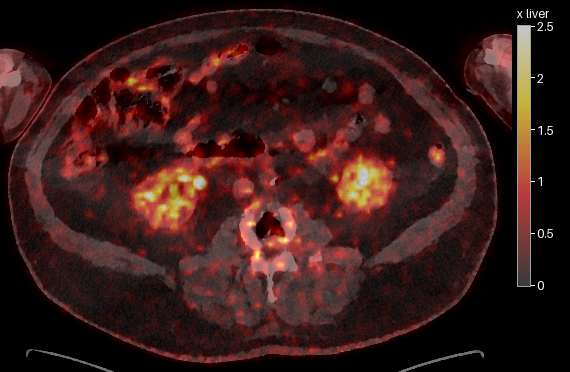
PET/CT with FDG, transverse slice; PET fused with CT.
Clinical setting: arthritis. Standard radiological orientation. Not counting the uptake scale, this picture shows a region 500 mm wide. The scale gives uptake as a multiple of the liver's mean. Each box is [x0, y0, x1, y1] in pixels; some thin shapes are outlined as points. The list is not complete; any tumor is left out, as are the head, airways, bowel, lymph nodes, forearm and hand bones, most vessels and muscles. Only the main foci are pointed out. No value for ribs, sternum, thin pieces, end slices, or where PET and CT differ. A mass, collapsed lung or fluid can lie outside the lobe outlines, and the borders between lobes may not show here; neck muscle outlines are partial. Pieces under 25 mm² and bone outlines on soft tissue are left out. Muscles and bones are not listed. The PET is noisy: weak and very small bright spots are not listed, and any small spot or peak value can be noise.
The slice passes through the abdomen.
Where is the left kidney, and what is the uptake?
At [338, 158, 390, 209]; mean uptake 1.5 times the liver's.
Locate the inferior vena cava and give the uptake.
At [233, 178, 254, 195]; mean uptake 0.8 times the liver's.
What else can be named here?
Right kidney: [133, 166, 200, 226]; mean uptake 1.4 times the liver's
Aorta: [259, 167, 275, 185]; mean uptake 0.6 times the liver's
On PET there is increased uptake at [349, 191, 356, 197] and [355, 166, 374, 187], in or next to the left kidney (brightest of these: peak above 2.5 times the liver's mean, the top of the scale). Increased uptake in or close to the right kidney lies at [144, 193, 153, 199], [180, 176, 189, 180] and [194, 177, 205, 188]; brightest of these: peak above 2.5 times the liver's mean, the top of the scale.